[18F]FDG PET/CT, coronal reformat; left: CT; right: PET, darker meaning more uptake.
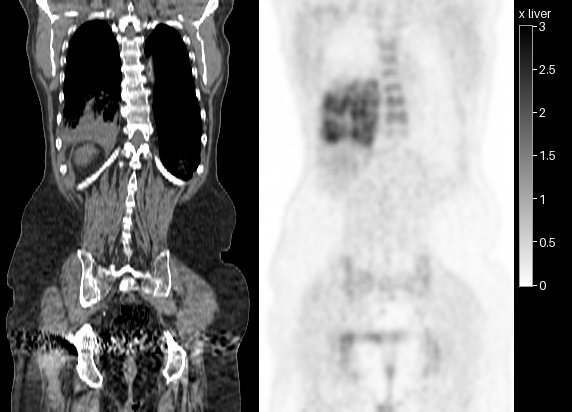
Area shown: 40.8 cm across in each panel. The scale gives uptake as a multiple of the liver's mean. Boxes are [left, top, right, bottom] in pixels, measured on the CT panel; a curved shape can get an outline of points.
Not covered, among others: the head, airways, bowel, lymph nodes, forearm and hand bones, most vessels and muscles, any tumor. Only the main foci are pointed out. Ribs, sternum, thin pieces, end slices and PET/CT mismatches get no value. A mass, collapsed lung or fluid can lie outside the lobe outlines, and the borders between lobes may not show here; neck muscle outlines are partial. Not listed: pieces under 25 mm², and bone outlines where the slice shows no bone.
The plane lies in the back part of the trunk.
Outlined structures:
Right kidney: [75, 147, 94, 164]
Left lower lobe: [145, 44, 201, 177]; mean uptake 0.2 times the liver's
Right lower lobe: [64, 47, 119, 86]; mean uptake 0.3 times the liver's
Left upper lobe: [147, 25, 191, 77]; mean uptake 0.2 times the liver's
Right upper lobe: [67, 22, 116, 65]; mean uptake 0.2 times the liver's
Aorta: [148, 69, 154, 80] and [149, 62, 151, 65]
Left deep back muscles: [132, 162, 176, 267] and [135, 0, 151, 21]; mean uptake 0.3 times the liver's
Right deep back muscles: [84, 169, 128, 264] and [107, 0, 126, 18]; mean uptake 0.4 times the liver's
Left gluteus maximus: [177, 268, 216, 364] and [190, 384, 203, 408]; mean uptake 0.4 times the liver's
Right gluteus maximus: [37, 287, 65, 411]; mean uptake 0.4 times the liver's
Left gluteus medius: [174, 262, 180, 289]
Right gluteus medius: [59, 253, 80, 311]; mean uptake 0.4 times the liver's
Left ischium: [163, 331, 185, 383]; mean uptake 0.7 times the liver's
Left ilium: [155, 250, 170, 296]; mean uptake 0.7 times the liver's
Right hip bone: [69, 325, 102, 386]; mean uptake 0.9 times the liver's
Right ilium: [78, 250, 97, 305]; mean uptake 0.7 times the liver's
Sacrum: [93, 265, 157, 299]; mean uptake 0.7 times the liver's
Left scapula: outline 210,0 217,0 217,5 214,11 211,11 210,15 207,15 204,21 198,25 198,36 202,41 205,62 205,83 203,80 202,47 200,41 197,40 195,25 191,24 191,22 196,22 197,19 198,22 202,18 and [180, 19, 184, 21]
Right scapula: outline 37,0 46,0 49,11 52,12 52,15 60,16 60,18 58,18 57,21 53,21 51,24 47,12 42,11 and [51, 28, 55, 74] and [64, 12, 75, 15]
Vertebrae (parts of 16 levels): [128, 3, 132, 11] and [107, 9, 113, 18] and [119, 16, 138, 21] and [119, 22, 126, 30] and [133, 22, 146, 30] and [123, 37, 125, 40] and [121, 37, 139, 55] and [122, 53, 139, 68] and [125, 69, 141, 83] and [122, 78, 146, 96] and [124, 94, 148, 108] and [124, 109, 150, 127] and [128, 128, 134, 136] and [141, 128, 148, 139] and [121, 144, 151, 168] and [119, 162, 122, 168] and [129, 172, 135, 186] and [125, 190, 134, 205] and [123, 209, 131, 224] and [122, 225, 129, 236] and [123, 240, 129, 252]; mean uptake 1.0 times the liver's
Right ribs: [89, 12, 102, 18] and [68, 25, 74, 33] and [112, 25, 118, 33] and [117, 37, 120, 43] and [62, 41, 66, 49] and [61, 56, 64, 65] and [60, 72, 63, 83] and [59, 91, 62, 102] and [57, 112, 60, 124] and [56, 137, 61, 149] and [106, 150, 118, 164] and [61, 165, 65, 174] and outline 103,165 104,168 102,169 102,171 99,172 99,174 96,175 94,180 91,181 91,183 88,183 87,186 83,186 82,189 78,189 78,184 81,184 82,181 86,181 87,178 91,178 92,175 96,175 97,172 99,172 100,169 103,168
Left ribs: [147, 22, 154, 27] and [167, 22, 181, 27] and [139, 34, 143, 43] and [183, 37, 189, 43] and [189, 53, 194, 61] and [192, 69, 196, 77] and [196, 91, 199, 99] and [201, 109, 204, 121] and [202, 134, 206, 146] and outline 156,159 159,159 166,172 170,172 174,178 178,178 178,180 183,181 183,183 173,183 172,180 165,177 163,172 158,168 and [198, 165, 202, 174]
Increased uptake in the chest, right of the midline covers [62, 81, 119, 139] (peak uptake 2.4 times the liver's mean).